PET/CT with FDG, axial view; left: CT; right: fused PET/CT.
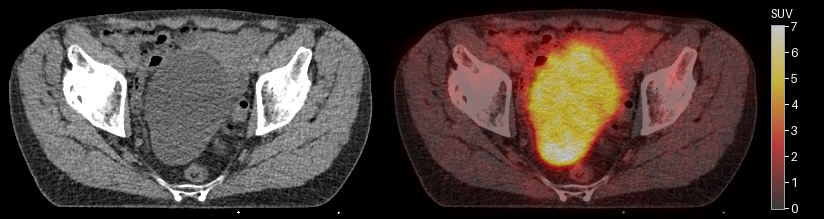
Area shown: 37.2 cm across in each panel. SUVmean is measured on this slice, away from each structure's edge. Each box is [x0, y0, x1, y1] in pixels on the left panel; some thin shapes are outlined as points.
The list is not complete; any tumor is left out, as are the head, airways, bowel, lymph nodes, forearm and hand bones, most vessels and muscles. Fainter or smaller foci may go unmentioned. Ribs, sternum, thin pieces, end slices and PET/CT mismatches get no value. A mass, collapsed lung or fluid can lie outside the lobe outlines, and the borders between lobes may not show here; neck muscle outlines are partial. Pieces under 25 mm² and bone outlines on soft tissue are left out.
Pelvic level.
Structures:
- Urinary bladder: [146, 47, 244, 118]; peak SUV 6.5 in this picture
- Left external iliac artery: [253, 53, 260, 60]
- Right external iliac artery: [123, 53, 129, 60]
- Left external iliac vein: [247, 59, 257, 71]
- Right external iliac vein: [127, 59, 135, 71]
- Left gluteus maximus: outline 350,113 351,124 342,146 320,171 295,183 274,188 224,191 223,185 235,173 284,153 306,149 320,141; SUVmean about 0.6
- Right gluteus maximus: outline 27,108 56,135 152,179 162,189 162,194 113,191 84,183 62,171 39,144 30,126; SUVmean about 0.6
- Left gluteus medius: outline 335,44 348,47 359,62 351,112 319,137 287,143 290,136 299,135 310,126 332,94 338,67 334,60 330,60 329,53; SUVmean about 0.7
- Right gluteus medius: [21, 48, 68, 132] and [90, 139, 98, 144]; SUVmean about 0.7
- Left gluteus minimus: outline 321,44 329,47 331,78 328,89 314,115 303,126 290,129 315,80 316,48; SUVmean about 0.8
- Right gluteus minimus: outline 52,42 60,50 58,66 66,100 85,118 85,124 66,117 50,91 46,53; SUVmean about 0.7
- Left iliopsoas: [261, 27, 311, 69]; SUVmean about 1.0
- Right iliopsoas: [67, 27, 122, 67]; SUVmean about 1.0
- Left ilium and acetabulum: [256, 47, 311, 134]; SUVmean about 1.0
- Right ilium and acetabulum: [64, 45, 126, 135]; SUVmean about 0.8
- Sacrum: outline 218,178 222,180 212,185 203,200 199,200 198,192 179,192 180,198 176,200 166,185 159,183 159,179 162,179 170,187 184,184 205,185
On PET there is increased uptake at [143, 43, 234, 155], in or next to the urinary bladder (peak over SUV 7, where the scale ends).
Further areas of uptake in the abdomen or pelvis: [155, 153, 196, 165]; peak over SUV 7, where the scale ends.